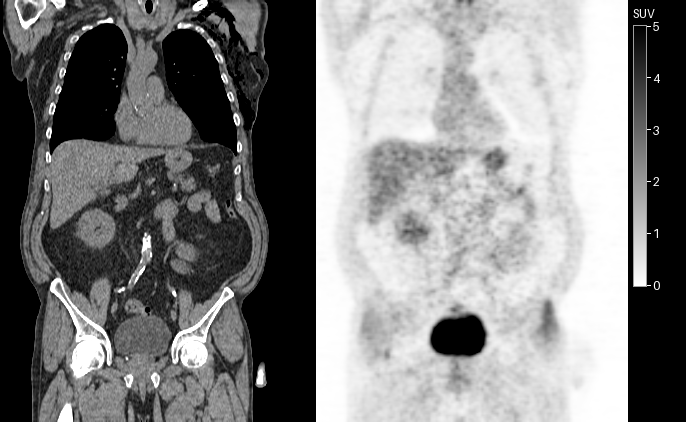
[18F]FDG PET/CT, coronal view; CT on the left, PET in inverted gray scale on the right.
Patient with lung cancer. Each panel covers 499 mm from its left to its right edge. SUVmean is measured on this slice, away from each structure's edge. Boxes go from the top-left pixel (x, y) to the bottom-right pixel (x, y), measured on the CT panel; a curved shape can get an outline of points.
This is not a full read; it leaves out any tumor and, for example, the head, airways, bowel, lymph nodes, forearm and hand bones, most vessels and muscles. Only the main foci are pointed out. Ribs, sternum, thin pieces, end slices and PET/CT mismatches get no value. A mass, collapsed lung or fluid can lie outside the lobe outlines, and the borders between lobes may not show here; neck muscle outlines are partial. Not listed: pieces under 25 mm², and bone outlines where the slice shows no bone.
The plane lies in the middle of the trunk.
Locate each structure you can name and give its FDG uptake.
| Structure | Location | Uptake |
|---|---|---|
| bladder | (115, 319) to (170, 355) | peak above the display maximum of SUV 5 |
| right kidney | (77, 208) to (114, 247) | mean SUV 2.2 |
| liver | (49, 139) to (168, 228) | mean SUV 2.1 |
| lower lobe of the left lung | (216, 141) to (235, 153) | - |
| lower lobe of the right lung | (49, 128) to (114, 151) | mean SUV 0.3 |
| middle lobe of the right lung | (52, 92) to (118, 130) | mean SUV 0.4 |
| upper lobe of the left lung | (163, 30) to (235, 140) | mean SUV 0.4 |
| upper lobe of the right lung | (60, 24) to (126, 97) | mean SUV 0.4 |
| pancreas | (169, 173) to (195, 190) | mean SUV 1.5 |
| stomach with its contents | (164, 148) to (192, 172) | mean SUV 2.6 |
| left lobe of the thyroid | (146, 17) to (156, 29) | - |
| right lobe of the thyroid | (127, 4) to (145, 29) | mean SUV 1.4 |
| heart muscle | outline (158, 103) (172, 103) (189, 114) (193, 130) (192, 136) (187, 142) (178, 143) (177, 145) (160, 143) (150, 136) (145, 120) (153, 124) (161, 137) (171, 141) (180, 141) (188, 136) (188, 122) (182, 114) (174, 110) (158, 112) | mean SUV 0.9 |
| right atrium | (113, 98) to (142, 142) | mean SUV 1.4 |
| left ventricle | (146, 109) to (187, 140) | mean SUV 1.2 |
| right ventricle | (136, 120) to (156, 143) | mean SUV 1.5 |
| aorta | (127, 51) to (156, 115) and (141, 236) to (150, 258) | mean SUV 1.6 |
| left iliac artery | (169, 287) to (176, 297) and (175, 300) to (176, 308) | - |
| right iliac artery | outline (141, 259) (146, 261) (144, 267) (140, 272) (140, 275) (135, 279) (134, 284) (129, 288) (127, 286) (129, 284) (129, 279) and (115, 287) to (123, 292) | mean SUV 1.8 |
| left iliac vein | (171, 309) to (176, 320) | - |
| right iliac vein | (110, 302) to (116, 312) | - |
| portal or splenic vein | (94, 184) to (109, 188) and (171, 186) to (176, 190) | - |
| pulmonary artery | (146, 77) to (163, 100) | mean SUV 1.8 |
| left gluteus medius | (225, 304) to (239, 340) | mean SUV 2.5 |
| right gluteus medius | (42, 296) to (58, 357) | mean SUV 1.5 |
| left gluteus minimus | (212, 306) to (228, 348) | mean SUV 1.2 |
| right gluteus minimus | (58, 300) to (72, 346) | mean SUV 1.4 |
| left iliopsoas muscle | (179, 289) to (220, 327) and (202, 358) to (215, 387) | mean SUV 0.9 |
| right iliopsoas muscle | (65, 279) to (109, 323) and (77, 381) to (81, 387) | mean SUV 0.9 |
| left iliac bone and acetabulum | outline (224, 287) (228, 287) (232, 295) (221, 304) (213, 315) (203, 342) (190, 342) (182, 350) (178, 350) (177, 361) (173, 363) (171, 345) (176, 334) (198, 323) (207, 311) (218, 303) | mean SUV 0.8 |
| left pubis | (151, 371) to (158, 387) | - |
| right iliac bone and acetabulum | outline (55, 278) (60, 279) (64, 292) (76, 308) (105, 332) (111, 349) (111, 363) (109, 365) (106, 354) (104, 352) (103, 355) (96, 346) (92, 344) (77, 344) (77, 328) (68, 308) (65, 307) (65, 304) (55, 293) (51, 292) (51, 281) | mean SUV 0.9 |
| right ischiopubic ramus | (124, 373) to (132, 387) | - |
| left clavicle | (193, 0) to (206, 10) | mean SUV 0.7 |
| left femur | (180, 341) to (206, 368) | mean SUV 0.5 |
| right femur | (70, 341) to (103, 378) and (57, 401) to (72, 421) | mean SUV 0.6 |
| right humerus | (15, 0) to (45, 29) | mean SUV 0.5 |
| right scapula | (51, 0) to (64, 8) | mean SUV 0.9 |
| right ribs | (97, 19) to (111, 23) and (82, 26) to (91, 29) and (70, 36) to (78, 42) and (63, 53) to (70, 59) and (59, 69) to (64, 78) and (55, 86) to (60, 93) and (49, 103) to (54, 113) and (46, 128) to (50, 138) and (46, 152) to (50, 160) and (45, 180) to (48, 188) | - |
| left ribs | (178, 24) to (189, 27) and (196, 26) to (203, 33) and (207, 39) to (213, 46) and (214, 54) to (221, 63) and (221, 73) to (226, 83) and (227, 92) to (232, 100) and (233, 114) to (239, 125) and (237, 141) to (241, 151) and (235, 165) to (239, 173) | - |
There is a focus of increased uptake in the lower neck, near the midline (SUV up to 3.4 here), at (152, 0) to (155, 3). A focus of increased uptake lies in the lower neck, near the midline, at (141, 0) to (145, 1); SUV up to 3.2 here.